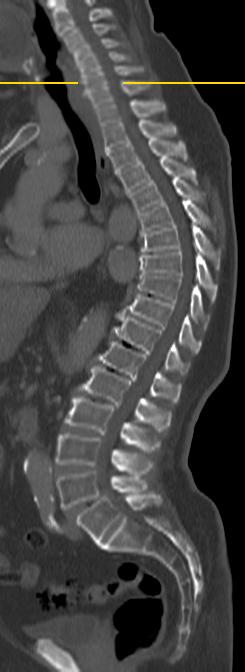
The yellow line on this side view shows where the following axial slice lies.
Level: C6.
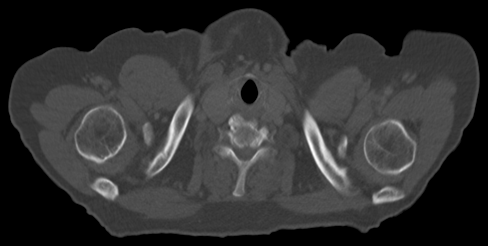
CT, axial slice, bone window.
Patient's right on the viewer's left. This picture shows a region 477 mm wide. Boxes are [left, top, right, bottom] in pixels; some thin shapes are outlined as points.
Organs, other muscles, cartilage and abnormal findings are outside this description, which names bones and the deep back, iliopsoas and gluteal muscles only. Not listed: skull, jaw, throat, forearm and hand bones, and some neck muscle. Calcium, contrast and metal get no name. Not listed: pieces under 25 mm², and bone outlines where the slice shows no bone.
The C6 vertebra is at [229, 115, 268, 146]. Part of C7 at outline 218,144 229,147 241,161 251,160 263,147 271,147 275,152 272,156 258,157 246,169 243,193 235,196 233,190 240,177 240,167 231,157 221,156 213,149. The left clavicle is at outline 304,109 312,115 334,161 346,169 347,191 336,188 316,163 302,125. Right clavicle: outline 188,94 192,94 194,106 176,148 166,165 149,175 147,162 164,145 173,116. Left humerus at [363, 119, 415, 175]. The right humerus is at [74, 105, 126, 164]. Left scapula: [373, 186, 403, 204] and [337, 137, 347, 159] and [333, 156, 347, 169]. Right scapula at [92, 177, 118, 200] and [143, 123, 154, 147]. Left deep back muscles (part): [249, 161, 275, 194]. Right deep back muscles (part): [204, 161, 232, 193].